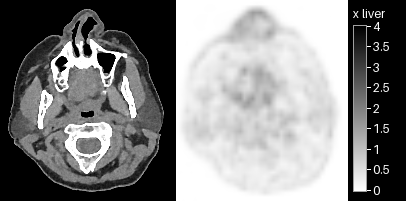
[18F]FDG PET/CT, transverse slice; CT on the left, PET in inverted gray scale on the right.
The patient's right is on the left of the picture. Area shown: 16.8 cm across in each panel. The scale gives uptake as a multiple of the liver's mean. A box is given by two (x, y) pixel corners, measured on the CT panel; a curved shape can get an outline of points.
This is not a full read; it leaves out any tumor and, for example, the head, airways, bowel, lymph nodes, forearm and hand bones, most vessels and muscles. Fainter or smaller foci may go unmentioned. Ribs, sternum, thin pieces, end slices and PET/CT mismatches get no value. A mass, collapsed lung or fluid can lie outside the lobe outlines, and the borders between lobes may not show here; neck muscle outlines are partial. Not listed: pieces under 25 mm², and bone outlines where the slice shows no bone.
Level of the upper cervical spine.
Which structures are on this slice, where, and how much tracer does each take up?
Cervical vertebra, (65, 121)-(111, 173), mean uptake 0.7 times the liver's.
Focal uptake at the level of the upper neck, right of the midline, in front of the spine, at (59, 94)-(65, 100): peak uptake 1.6 times the liver's mean. There is a focus of increased uptake at the level of the upper neck, right of the midline, in front of the spine (peak uptake 1.6 times the liver's mean), at (68, 96)-(77, 106). Focal uptake at the level of the upper neck, over 4 cm in front of the spine, at (75, 12)-(85, 15): peak uptake 1.5 times the liver's mean.